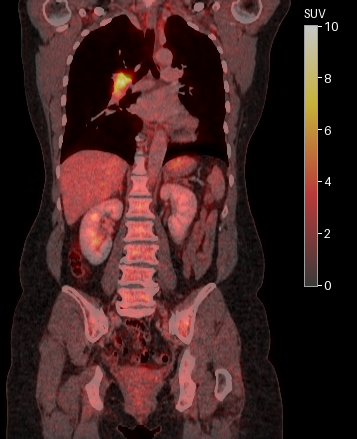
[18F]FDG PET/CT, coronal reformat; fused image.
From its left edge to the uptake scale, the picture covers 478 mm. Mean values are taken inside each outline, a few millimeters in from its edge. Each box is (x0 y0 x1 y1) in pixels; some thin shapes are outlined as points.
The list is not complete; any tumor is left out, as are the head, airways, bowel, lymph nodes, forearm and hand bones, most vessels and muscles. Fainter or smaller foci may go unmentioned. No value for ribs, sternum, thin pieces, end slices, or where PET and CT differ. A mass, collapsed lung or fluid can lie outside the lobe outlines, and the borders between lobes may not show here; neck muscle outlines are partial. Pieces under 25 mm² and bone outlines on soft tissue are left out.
The plane lies in the middle of the trunk.
The left adrenal is at (164 176 167 181). Right adrenal: (113 184 122 194). Left kidney (160 184 195 243): mean SUV 2.7, similar to the liver. The right kidney is at (79 199 122 264), mean SUV 2.7, similar to the liver. Liver, (60 150 126 224), mean SUV 3.0. Lower lobe of the left lung (163 109 227 162): mean SUV 0.4, well below the liver. Lower lobe of the right lung (60 86 141 162): mean SUV 0.5, well below the liver. Upper lobe of the left lung (165 17 224 113): mean SUV 0.5, well below the liver. Upper lobe of the right lung, (67 15 142 87), mean SUV 0.5, well below the liver. Pancreas at (186 184 190 185). Spleen (207 165 224 198): mean SUV 1.9, below the liver. Stomach with its contents, (164 156 195 175), mean SUV 3.0; within 1 cm of its outline or inside it: SUV up to 4.5 here. The heart muscle is at (174 111 199 142), mean SUV 1.6, below the liver. Left atrium (135 92 179 123): mean SUV 1.9, below the liver. The aorta is at (147 131 166 185) and (156 49 171 63), mean SUV 1.8, below the liver. Left iliac vein at (157 300 166 320). The portal or splenic vein is at (190 176 202 183). Pulmonary artery, (126 81 153 91) and (161 68 174 82), mean SUV 2.1, below the liver. Left gluteus maximus, (213 422 230 438) and (233 355 236 367), mean SUV 0.9. Right gluteus maximus, (38 338 68 438), mean SUV 0.9. The left gluteus medius is at (198 289 236 365), mean SUV 1.1. Right gluteus medius, (48 293 82 348), mean SUV 1.1. The left gluteus minimus is at (200 351 207 359). Left psoas muscle, (156 221 174 290), mean SUV 1.1. Left iliacus muscle at (179 291 197 307). The right psoas muscle is at (102 229 123 294), mean SUV 1.1. Right iliacus muscle at (80 291 95 303). Left iliac bone and ischium, outline 208,283 214,283 214,288 203,298 195,310 192,335 187,345 190,354 195,358 194,369 190,375 195,386 193,397 189,406 180,412 175,408 175,405 180,395 179,368 187,345 175,333 172,333 172,325 175,322 177,311 179,313 180,311 188,310 195,303 198,293, mean SUV 2.4. Right iliac bone outline 63,285 71,287 90,306 99,311 104,333 98,339 92,342 87,339 83,311 71,295 63,292: mean SUV 2.2. Right pelvic bone (85 366 102 410): mean SUV 2.2. The sacrum is at (117 308 153 316) and (102 313 106 327) and (170 321 171 327), mean SUV 2.5. Left clavicle at (194 4 202 10). Right clavicle: (95 8 103 16). Left femur (214 368 230 400): mean SUV 0.9. Left humerus, (231 0 261 22), mean SUV 0.8. Right humerus, (42 0 70 25), mean SUV 0.7. Left scapula: (214 2 218 8). The right scapula is at (45 17 66 31) and (79 9 83 16). The vertebrae (parts of 8 levels) are at (143 0 152 3) and (133 158 144 172) and (130 176 148 194) and (126 199 153 217) and (123 221 156 239) and (121 244 157 264) and (119 265 156 286) and (118 287 157 307), mean SUV 3.2. The right ribs are at (100 19 110 25) and (81 30 87 35) and (73 43 78 48) and (67 56 71 65) and (63 77 67 85) and (62 96 65 106) and (62 114 65 125) and (59 137 61 145) and (56 167 59 177) and (57 199 59 209). Left ribs: (187 23 197 29) and (208 36 214 38) and (217 47 221 53) and (221 62 226 72) and (224 83 228 91) and (225 101 228 112) and (223 122 227 134) and (227 144 230 155) and (229 176 232 185) and (222 206 226 217).
Increased uptake in or close to the right kidney lies at (91 233 100 245) and (92 214 95 218); highest among them: SUV up to 5.5 here.
Focal uptake in the chest, right of the midline, next to the upper lobe of the right lung, at (112 71 132 97): SUV up to 8.9 here.